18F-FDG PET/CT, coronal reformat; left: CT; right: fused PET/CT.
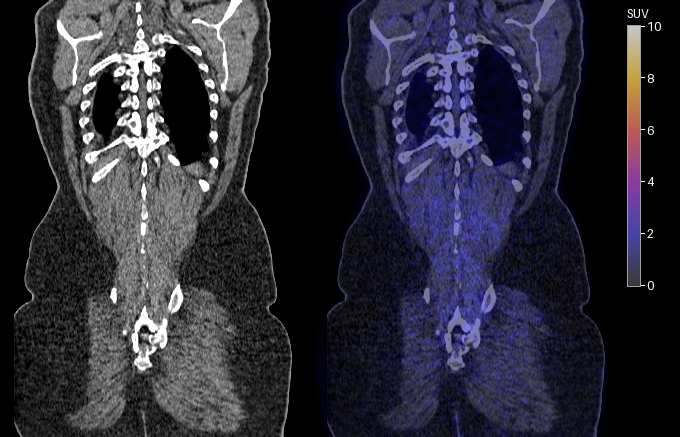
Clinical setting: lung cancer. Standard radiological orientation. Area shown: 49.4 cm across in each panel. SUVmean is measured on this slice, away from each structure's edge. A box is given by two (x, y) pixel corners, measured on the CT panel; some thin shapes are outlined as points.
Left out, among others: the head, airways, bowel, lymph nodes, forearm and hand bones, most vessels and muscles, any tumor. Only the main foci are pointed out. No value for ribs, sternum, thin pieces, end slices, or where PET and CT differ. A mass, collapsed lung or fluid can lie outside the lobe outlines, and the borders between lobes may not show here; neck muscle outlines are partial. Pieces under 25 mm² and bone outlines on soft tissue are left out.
The plane lies in the back part of the trunk.
The left lower lobe is at (161, 49)-(208, 162), SUVmean 0.6. Right lower lobe, (94, 75)-(118, 132), SUVmean 0.7. The left deep back muscles are at (147, 161)-(195, 320) and (143, 0)-(163, 42), SUVmean 1.2. Right deep back muscles (92, 148)-(140, 323) and (115, 8)-(136, 53): SUVmean 1.1. Left gluteus maximus (154, 291)-(235, 430): SUVmean 0.7. Right gluteus maximus, (80, 294)-(126, 427), SUVmean 0.7. Left ilium, (169, 285)-(181, 310), SUVmean 1.2. The right ilium is at (110, 289)-(115, 301). Sacrum and coccyx, (132, 306)-(166, 368), SUVmean 1.2. Left scapula, outline (231, 0) (241, 1) (218, 30) (218, 35) (223, 39) (224, 43) (227, 73) (225, 89) (221, 89) (221, 83) (224, 82) (225, 78) (225, 69) (222, 63) (222, 43) (218, 40) (214, 27) (207, 27) (204, 23) (193, 21) (200, 19) (208, 24) (219, 23), SUVmean 0.8. Right scapula, outline (57, 21) (62, 24) (62, 27) (72, 38) (99, 34) (96, 38) (81, 40) (76, 43) (75, 82) (73, 83) (75, 54) (68, 41) (60, 35) (57, 29), SUVmean 1.3. Vertebrae (parts of 14 levels) (136, 2)-(140, 12) and (137, 15)-(140, 25) and (137, 30)-(142, 38) and (153, 34)-(160, 44) and (134, 41)-(147, 52) and (118, 51)-(156, 67) and (143, 64)-(152, 74) and (124, 66)-(138, 80) and (129, 79)-(138, 93) and (146, 79)-(151, 91) and (131, 96)-(138, 110) and (147, 98)-(152, 108) and (126, 113)-(140, 136) and (146, 113)-(156, 136) and (126, 137)-(160, 157) and (157, 159)-(158, 164) and (141, 163)-(145, 175) and (141, 184)-(145, 198) and (141, 204)-(146, 218) and (141, 223)-(144, 232): SUVmean 1.4. Right ribs: outline (115, 53) (117, 54) (116, 61) (115, 59) (104, 67) (99, 68) (97, 72) (91, 76) (90, 71) (96, 64) and (113, 66)-(125, 76) and (121, 81)-(129, 89) and (83, 83)-(95, 93) and (122, 98)-(130, 106) and (82, 101)-(89, 110) and (116, 113)-(128, 125) and (80, 118)-(88, 127) and (83, 133)-(93, 143) and outline (122, 135) (125, 135) (126, 137) (125, 142) (115, 143) (111, 147) (100, 151) (93, 162) (87, 160) (87, 154) (106, 148) (108, 144) (113, 143) and outline (113, 161) (114, 164) (109, 167) (109, 170) (107, 170) (98, 179) (94, 179) (94, 174) (97, 173) (103, 167) (106, 167) (107, 165) (112, 163). The left ribs are at (162, 34)-(179, 44) and (188, 45)-(200, 55) and (158, 49)-(164, 55) and (197, 64)-(206, 72) and (152, 64)-(159, 72) and (204, 79)-(213, 87) and (152, 79)-(159, 89) and (209, 94)-(217, 102) and (153, 96)-(158, 104) and (210, 111)-(215, 119) and (155, 113)-(162, 121) and (209, 131)-(215, 142) and (159, 131)-(168, 143) and (168, 156)-(179, 166) and (209, 158)-(217, 166) and (199, 178)-(207, 188).